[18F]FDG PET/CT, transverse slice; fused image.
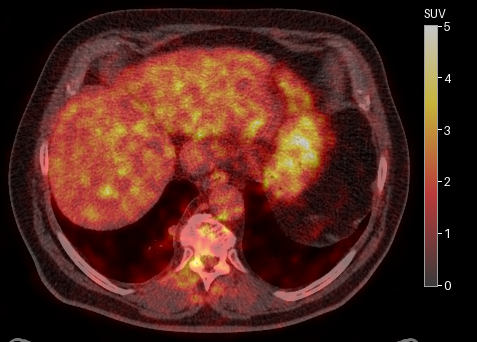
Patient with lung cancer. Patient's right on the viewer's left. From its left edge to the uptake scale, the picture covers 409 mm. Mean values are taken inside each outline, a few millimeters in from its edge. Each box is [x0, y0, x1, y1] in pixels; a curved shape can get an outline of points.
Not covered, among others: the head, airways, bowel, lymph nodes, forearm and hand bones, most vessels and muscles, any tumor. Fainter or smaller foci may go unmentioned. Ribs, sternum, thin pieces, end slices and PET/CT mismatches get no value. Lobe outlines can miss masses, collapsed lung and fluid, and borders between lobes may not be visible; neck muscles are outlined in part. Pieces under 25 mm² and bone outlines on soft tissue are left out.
Lower chest and upper abdomen.
[{"structure": "liver", "location": "[49, 46, 277, 230]", "uptake": "SUVmean 2.2"}, {"structure": "left lower lobe", "location": "outline 252,183 259,186 277,231 288,242 303,248 331,248 351,237 366,217 367,224 356,241 324,273 296,285 283,287 274,284 254,270 243,250 246,231 244,194 246,186", "uptake": "SUVmean 0.5, well below the liver"}, {"structure": "right lower lobe", "location": "outline 177,182 190,183 196,194 181,207 182,213 176,224 167,229 165,239 155,241 156,246 164,247 168,247 171,241 173,251 167,264 143,281 121,281 94,267 64,233 52,205 72,225 95,232 117,231 142,220 158,204 166,188", "uptake": "SUVmean 0.5, well below the liver"}, {"structure": "stomach", "location": "[266, 68, 324, 199]", "uptake": "SUVmean 3.2; in or next to it: peak above SUV 5, the top of the scale"}, {"structure": "aorta", "location": "[209, 185, 243, 219]", "uptake": "SUVmean 2.0, similar to the liver"}, {"structure": "inferior vena cava", "location": "[180, 145, 213, 174]", "uptake": "SUVmean 1.8, below the liver"}, {"structure": "left deep back muscles", "location": "[212, 277, 268, 311]", "uptake": "SUVmean 1.1"}, {"structure": "right deep back muscles", "location": "[141, 272, 200, 310]", "uptake": "SUVmean 1.3"}, {"structure": "vertebrae (parts of two levels)", "location": "[181, 214, 233, 268] and [191, 266, 227, 290]", "uptake": "SUVmean 2.1"}, {"structure": "right ribs", "location": "[67, 86, 74, 93] and [40, 140, 46, 171] and outline 57,232 63,235 80,258 103,279 117,288 131,291 120,293 91,278 67,253 and [176, 249, 190, 269]"}, {"structure": "left ribs", "location": "[360, 95, 368, 108] and [378, 157, 385, 188] and outline 354,249 356,251 348,264 317,290 296,299 277,295 277,292 296,292 307,288 327,275 and [228, 249, 244, 270]"}]